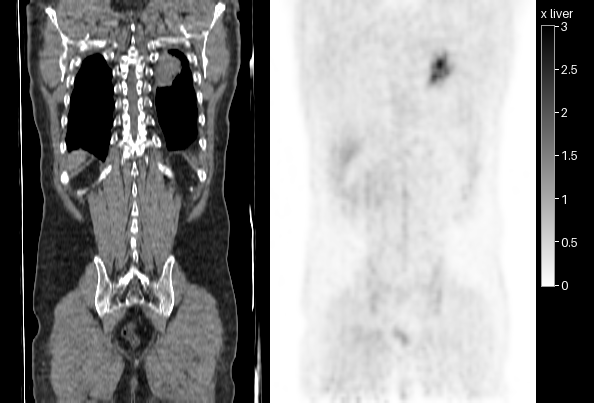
PET/CT with FDG, coronal slice; left: CT; right: PET, darker meaning more uptake.
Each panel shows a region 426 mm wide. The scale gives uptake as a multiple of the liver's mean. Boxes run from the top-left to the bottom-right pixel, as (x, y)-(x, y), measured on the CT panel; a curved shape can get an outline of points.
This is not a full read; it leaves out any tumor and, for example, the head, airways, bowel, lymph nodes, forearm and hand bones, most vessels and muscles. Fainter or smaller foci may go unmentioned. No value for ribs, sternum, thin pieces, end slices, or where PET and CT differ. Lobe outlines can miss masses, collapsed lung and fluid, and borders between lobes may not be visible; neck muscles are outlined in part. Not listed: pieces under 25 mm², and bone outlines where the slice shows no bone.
The plane lies in the back part of the trunk.
Liver: (69, 150)-(84, 168). Left lower lobe, (156, 50)-(196, 149), mean uptake 0.3 times the liver's. Right lower lobe (67, 56)-(113, 158): mean uptake 0.4 times the liver's. Left deep back muscles (138, 162)-(176, 277) and (136, 16)-(153, 52): mean uptake 0.3 times the liver's. Right deep back muscles (92, 156)-(131, 277) and (110, 22)-(129, 52): mean uptake 0.4 times the liver's. Left gluteus maximus, (146, 287)-(220, 402), mean uptake 0.3 times the liver's. Right gluteus maximus (51, 291)-(121, 402): mean uptake 0.4 times the liver's. Left gluteus medius: (173, 266)-(187, 296). Right gluteus medius (79, 262)-(96, 299): mean uptake 0.3 times the liver's. Left ilium, (157, 256)-(173, 315), mean uptake 0.6 times the liver's. Right ilium, (95, 256)-(110, 315), mean uptake 0.6 times the liver's. Sacrum outline (133, 266) (141, 275) (145, 275) (149, 284) (155, 284) (156, 293) (161, 300) (161, 311) (155, 311) (149, 305) (152, 297) (144, 290) (141, 278) (136, 277) (135, 274) (129, 278) (124, 290) (118, 294) (117, 299) (120, 303) (118, 308) (107, 311) (107, 300) (113, 293) (113, 284) (118, 284) (119, 278) (124, 278) and (126, 287)-(143, 305): mean uptake 0.5 times the liver's. Left scapula: outline (219, 3) (223, 6) (221, 15) (218, 16) (206, 37) (204, 47) (206, 68) (204, 74) (202, 58) (204, 37) (188, 36) (187, 40) (187, 37) (182, 33) (182, 28) (187, 34) (194, 34) (195, 31) (201, 31) (202, 34) (212, 24) (214, 12). Right scapula at outline (47, 9) (53, 9) (59, 30) (65, 37) (69, 37) (70, 41) (84, 41) (87, 34) (87, 40) (85, 43) (81, 43) (80, 46) (77, 46) (76, 43) (68, 44) (66, 55) (63, 59) (65, 71) (62, 80) (60, 65) (60, 59) (64, 52) (62, 37) (56, 25) (49, 18). Vertebrae (parts of 15 levels): (131, 25)-(133, 30) and (131, 37)-(134, 43) and (147, 41)-(153, 49) and (128, 47)-(137, 55) and (115, 56)-(148, 71) and (136, 66)-(142, 77) and (120, 69)-(127, 77) and (122, 81)-(127, 93) and (136, 81)-(141, 93) and (123, 100)-(127, 115) and (138, 100)-(142, 108) and (138, 112)-(145, 133) and (122, 116)-(129, 133) and (119, 131)-(151, 155) and (122, 156)-(125, 165) and (145, 156)-(147, 161) and (131, 162)-(137, 174) and (132, 181)-(136, 196) and (132, 203)-(137, 215) and (131, 219)-(137, 233) and (131, 237)-(135, 246) and (133, 250)-(137, 261). The right ribs are at (81, 41)-(104, 49) and (103, 53)-(113, 58) and (70, 59)-(79, 68) and (113, 66)-(118, 74) and (67, 78)-(73, 86) and (114, 81)-(121, 93) and (64, 97)-(69, 108) and (116, 100)-(121, 108) and (62, 116)-(66, 127) and (114, 116)-(121, 124) and (111, 134)-(117, 143) and (61, 144)-(65, 152) and (100, 166)-(110, 177) and (62, 172)-(66, 183) and (78, 191)-(83, 196). Left ribs at (155, 37)-(189, 46) and (149, 53)-(157, 58) and (188, 53)-(196, 65) and (145, 69)-(151, 74) and (194, 72)-(200, 83) and (144, 81)-(150, 90) and (197, 91)-(201, 102) and (144, 97)-(150, 105) and (199, 116)-(203, 124) and (146, 116)-(153, 124) and (200, 137)-(205, 149) and (152, 137)-(159, 146) and (158, 166)-(170, 177) and (199, 169)-(205, 180).
A focus of increased uptake lies in the chest, left of the midline, next to the left lower lobe, at (160, 56)-(179, 80); peak uptake 2.7 times the liver's mean.